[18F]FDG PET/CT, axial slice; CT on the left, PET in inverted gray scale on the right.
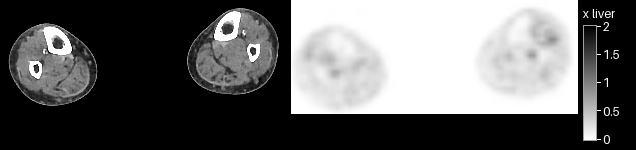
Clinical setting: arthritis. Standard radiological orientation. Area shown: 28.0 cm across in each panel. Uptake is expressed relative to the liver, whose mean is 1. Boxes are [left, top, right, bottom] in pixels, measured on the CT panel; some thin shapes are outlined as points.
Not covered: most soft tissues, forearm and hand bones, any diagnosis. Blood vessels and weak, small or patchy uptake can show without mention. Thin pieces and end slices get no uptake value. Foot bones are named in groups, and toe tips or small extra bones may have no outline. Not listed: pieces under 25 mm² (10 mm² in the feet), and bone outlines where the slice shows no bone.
Lower legs.
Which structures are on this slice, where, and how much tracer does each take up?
Left fibula at [246, 43, 259, 60]. Right fibula at [28, 59, 41, 77]. Left tibia, [214, 10, 241, 42], mean uptake 0.1 times the liver's. The right tibia is at [42, 26, 70, 55], mean uptake 0.1 times the liver's.